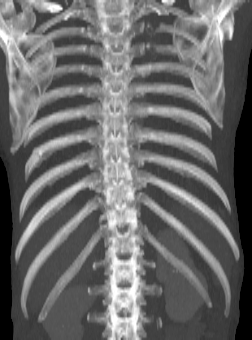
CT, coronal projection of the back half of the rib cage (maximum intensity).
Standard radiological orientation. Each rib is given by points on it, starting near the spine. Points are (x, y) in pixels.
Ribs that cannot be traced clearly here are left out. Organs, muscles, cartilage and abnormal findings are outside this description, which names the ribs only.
Right rib 1: (83, 5)
Right rib 2: (84, 16) (44, 27)
Right rib 3: (85, 32) (65, 31) (45, 37)
Right rib 4: (87, 50) (66, 50)
Right rib 5: (87, 69) (67, 69)
Right rib 6: (87, 89) (66, 91) (44, 99)
Right rib 7: (86, 110) (65, 115) (44, 123)
Right rib 8: (86, 134) (65, 140) (45, 150)
Right rib 9: (87, 158) (67, 168) (47, 178)
Right rib 10: (89, 182) (69, 194) (49, 207)
Right rib 11: (91, 205) (72, 223) (53, 243)
Right rib 12: (94, 239) (74, 267) (54, 294)
Left rib 1: (141, 3) (163, 13)
Left rib 2: (142, 12) (183, 14)
Left rib 3: (164, 27)
Left rib 4: (166, 49)
Left rib 5: (146, 69) (167, 65) (186, 74)
Left rib 6: (145, 88) (166, 88) (186, 93)
Left rib 7: (144, 109) (165, 110) (186, 117)
Left rib 8: (144, 134) (165, 138) (186, 144)
Left rib 9: (145, 156) (166, 162) (187, 169)
Left rib 10: (146, 178) (168, 188) (190, 200)
Left rib 11: (149, 202) (171, 219) (194, 240)
Left rib 12: (152, 240) (174, 260) (195, 281)